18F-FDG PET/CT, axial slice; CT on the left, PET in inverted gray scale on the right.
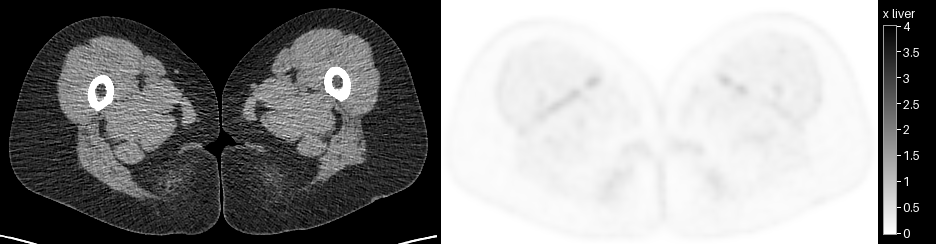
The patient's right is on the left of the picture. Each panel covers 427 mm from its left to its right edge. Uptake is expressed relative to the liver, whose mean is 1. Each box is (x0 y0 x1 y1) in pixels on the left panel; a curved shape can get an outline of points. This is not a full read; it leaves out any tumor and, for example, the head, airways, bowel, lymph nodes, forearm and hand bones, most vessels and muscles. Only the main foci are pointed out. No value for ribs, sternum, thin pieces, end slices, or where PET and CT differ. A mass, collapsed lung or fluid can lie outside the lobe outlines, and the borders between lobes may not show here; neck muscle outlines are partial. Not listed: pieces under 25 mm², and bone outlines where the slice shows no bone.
Upper thighs.
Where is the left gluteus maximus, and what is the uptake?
At (326 126 360 173); mean uptake 0.2 times the liver's.
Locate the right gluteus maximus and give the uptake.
At (81 135 137 190); mean uptake 0.2 times the liver's.
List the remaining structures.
Left femur: (324 66 350 100); mean uptake 0.3 times the liver's
Right femur: (88 74 113 110); mean uptake 0.3 times the liver's